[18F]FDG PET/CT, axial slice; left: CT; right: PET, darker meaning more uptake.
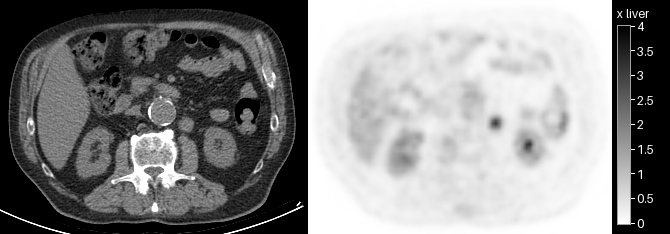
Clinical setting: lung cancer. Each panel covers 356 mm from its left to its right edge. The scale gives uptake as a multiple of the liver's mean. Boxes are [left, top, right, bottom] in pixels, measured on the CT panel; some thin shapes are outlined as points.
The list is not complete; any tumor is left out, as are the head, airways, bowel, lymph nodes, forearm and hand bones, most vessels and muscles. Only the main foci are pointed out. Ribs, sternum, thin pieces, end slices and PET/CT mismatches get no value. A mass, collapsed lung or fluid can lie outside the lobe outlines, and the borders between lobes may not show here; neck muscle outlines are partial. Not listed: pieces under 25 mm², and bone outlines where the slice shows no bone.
The slice passes through the abdomen.
Anatomy and uptake:
- Left kidney: [203, 126, 236, 166]; about 1.3 x liver
- Right kidney: [76, 126, 110, 177]; about 1.3 x liver
- Liver: [37, 46, 90, 168]; here 0.9 times the whole liver's mean
- Pancreas: [132, 76, 154, 95]
- Aorta: [148, 96, 175, 124]; about 0.8 x liver
- IVC: [126, 105, 139, 114]
- Left paraspinal muscles: [161, 181, 222, 214]; about 0.4 x liver
- Right paraspinal muscles: [89, 184, 150, 213]; about 0.4 x liver
- Left psoas muscle: [180, 138, 196, 172]; about 0.3 x liver
- Right psoas muscle: [115, 143, 128, 173]; about 0.4 x liver
- Vertebrae (parts of two levels): [112, 131, 193, 191] and [142, 182, 146, 192]; about 0.6 x liver
- Right ribs: [27, 119, 33, 133] and [45, 168, 49, 174]
- Left ribs: [271, 115, 277, 129] and [254, 161, 262, 172]
Increased uptake in or close to the left kidney lies at [216, 140, 224, 151]; up to 3.2 x liver.
There is also increased uptake at [183, 119, 191, 127] (up to 3.0 x liver), outside the named organs.